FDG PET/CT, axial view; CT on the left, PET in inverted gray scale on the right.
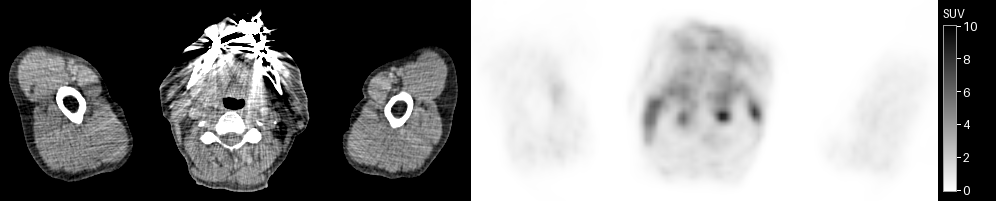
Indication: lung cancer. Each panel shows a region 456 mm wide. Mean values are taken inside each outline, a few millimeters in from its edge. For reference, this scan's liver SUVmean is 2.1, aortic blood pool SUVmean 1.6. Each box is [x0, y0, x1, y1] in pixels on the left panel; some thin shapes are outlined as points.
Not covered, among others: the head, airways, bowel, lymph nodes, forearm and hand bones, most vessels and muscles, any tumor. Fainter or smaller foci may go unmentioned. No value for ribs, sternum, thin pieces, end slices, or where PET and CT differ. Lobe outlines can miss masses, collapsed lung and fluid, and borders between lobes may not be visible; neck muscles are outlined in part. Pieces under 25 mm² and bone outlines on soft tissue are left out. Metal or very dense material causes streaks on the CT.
Level of the middle cervical spine.
Structures:
- Left humerus: [385, 92, 412, 127]; SUVmean about 0.8
- Right humerus: [56, 86, 85, 123]; SUVmean about 0.5
- Cervical vertebrae (parts of two levels): [217, 113, 242, 133] and [199, 122, 205, 125] and [226, 129, 261, 148] and [200, 133, 215, 139] and [202, 137, 215, 144]
Increased uptake at the level of the middle of the neck, left of the midline, in front of the spine covers [233, 29, 291, 124] (peak SUV 8.8 in this picture). An area of increased uptake lies at the level of the middle of the neck, right of the midline, in front of the spine, covering [172, 65, 235, 140]; peak SUV 6.2 in this picture. Focal uptake at the level of the middle of the neck, over 4 cm in front of the spine, at [209, 39, 227, 54]: peak SUV 3.5 in this picture.